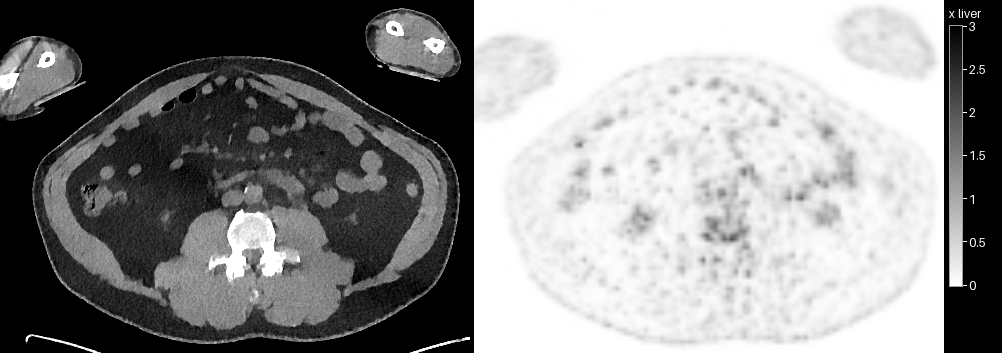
[18F]FDG PET/CT, transverse slice; left: CT; right: PET, darker meaning more uptake.
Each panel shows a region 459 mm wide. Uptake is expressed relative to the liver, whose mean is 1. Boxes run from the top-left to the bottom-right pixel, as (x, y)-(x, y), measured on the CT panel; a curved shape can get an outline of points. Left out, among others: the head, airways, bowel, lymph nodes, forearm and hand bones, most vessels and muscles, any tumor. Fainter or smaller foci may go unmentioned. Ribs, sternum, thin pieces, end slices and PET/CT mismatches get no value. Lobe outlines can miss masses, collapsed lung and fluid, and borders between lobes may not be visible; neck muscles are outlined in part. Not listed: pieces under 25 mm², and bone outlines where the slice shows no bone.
Abdominal level.
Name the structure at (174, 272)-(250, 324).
Right deep back muscles, mean uptake 0.2 times the liver's.
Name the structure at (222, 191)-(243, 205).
Inferior vena cava, mean uptake 0.7 times the liver's.
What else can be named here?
Aorta: (244, 184)-(263, 203); mean uptake 0.8 times the liver's
Left psoas: (272, 208)-(322, 251); mean uptake 0.2 times the liver's
Left deep back muscles: (263, 264)-(334, 323); mean uptake 0.2 times the liver's
Right psoas: (183, 212)-(227, 260); mean uptake 0.2 times the liver's
Vertebrae (parts of two levels): outline (238, 214) (263, 215) (274, 230) (272, 248) (276, 252) (297, 253) (300, 260) (284, 260) (281, 271) (273, 271) (268, 262) (259, 262) (264, 249) (256, 246) (241, 250) (246, 263) (232, 270) (231, 279) (223, 263) (209, 269) (210, 261) (232, 254) (229, 227) and (235, 266)-(243, 276) and (264, 266)-(272, 274); mean uptake 0.9 times the liver's